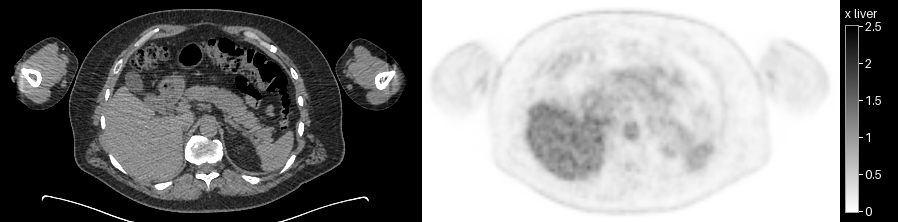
[18F]FDG PET/CT, axial view; CT on the left, PET in inverted gray scale on the right.
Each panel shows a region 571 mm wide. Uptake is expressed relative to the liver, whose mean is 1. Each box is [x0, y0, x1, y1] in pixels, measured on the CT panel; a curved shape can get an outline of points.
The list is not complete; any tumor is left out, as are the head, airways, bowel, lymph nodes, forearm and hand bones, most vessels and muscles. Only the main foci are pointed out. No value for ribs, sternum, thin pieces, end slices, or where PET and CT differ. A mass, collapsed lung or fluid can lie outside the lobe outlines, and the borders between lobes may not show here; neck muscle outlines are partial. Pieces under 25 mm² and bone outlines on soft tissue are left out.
Abdominal level.
On this slice:
Gallbladder: [125, 72, 160, 108]; mean uptake 0.4 times the liver's
Liver: [106, 86, 195, 180]; mean uptake on this slice 1.0 times the whole liver's mean
Pancreas: outline 195,86 216,86 240,98 247,107 247,111 257,118 257,124 270,128 269,140 247,134 249,129 247,127 232,122 225,116 224,110 216,104 187,97 187,91; mean uptake 0.6 times the liver's
Spleen: [253, 128, 292, 172]; mean uptake 0.7 times the liver's
Stomach: [160, 41, 203, 92]; mean uptake 0.2 times the liver's
Aorta: [200, 119, 217, 137]; mean uptake 0.9 times the liver's
Inferior vena cava: [181, 117, 194, 130]; mean uptake 0.9 times the liver's
Portal and splenic vein: [175, 104, 188, 112] and [229, 120, 246, 131]
Left deep back muscles: [212, 173, 251, 194]; mean uptake 0.2 times the liver's
Right deep back muscles: [165, 176, 203, 197]; mean uptake 0.2 times the liver's
Left humerus: [375, 71, 394, 89]; mean uptake 0.2 times the liver's
Right humerus: [21, 68, 41, 86]; mean uptake 0.2 times the liver's
Vertebra: outline 219,150 222,155 219,160 214,162 205,161 198,164 194,163 195,160 199,160 204,157 213,157 214,154 and [196, 173, 218, 184]
Right ribs: [114, 60, 121, 72] and [106, 89, 108, 100] and [101, 116, 105, 127] and [110, 156, 124, 172] and [155, 182, 170, 189]
Left ribs: [291, 68, 297, 78] and [299, 96, 302, 104] and [299, 123, 303, 135] and [280, 156, 294, 172] and [243, 176, 258, 183]